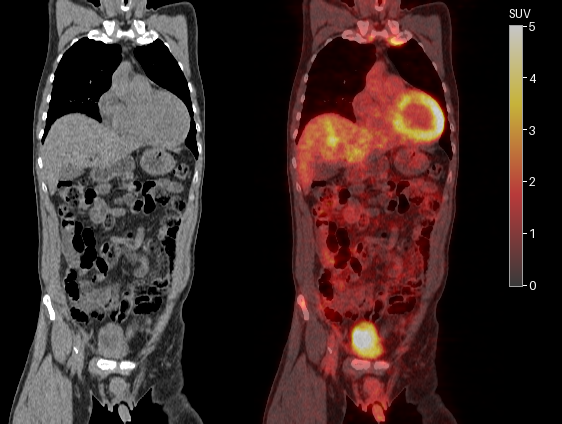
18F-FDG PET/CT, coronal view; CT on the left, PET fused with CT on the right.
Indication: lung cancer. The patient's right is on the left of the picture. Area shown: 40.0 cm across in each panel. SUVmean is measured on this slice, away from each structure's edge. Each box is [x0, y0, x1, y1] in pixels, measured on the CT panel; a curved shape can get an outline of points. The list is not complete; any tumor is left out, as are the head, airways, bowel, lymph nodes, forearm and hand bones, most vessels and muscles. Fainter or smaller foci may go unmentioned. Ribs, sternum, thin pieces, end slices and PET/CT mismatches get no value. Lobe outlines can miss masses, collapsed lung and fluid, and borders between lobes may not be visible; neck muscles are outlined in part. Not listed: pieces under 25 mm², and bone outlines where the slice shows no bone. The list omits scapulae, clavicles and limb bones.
The plane lies in the front part of the trunk.
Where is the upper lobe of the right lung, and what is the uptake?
At [53, 38, 120, 89]; mean SUV 0.3.
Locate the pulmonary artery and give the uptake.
At [131, 75, 148, 87]; mean SUV 1.6.
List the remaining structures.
Lower lobe of the left lung: [193, 137, 197, 157]
Sternum: [116, 30, 138, 42]
Right atrium: [98, 88, 121, 127]; mean SUV 1.5
Aorta: [111, 62, 129, 98]; mean SUV 1.8
Left ventricle: [151, 96, 184, 140]; mean SUV 2.5
Right iliac or femoral artery: [68, 334, 80, 365]
Right ventricle: [113, 86, 152, 138]; mean SUV 1.8
Middle lobe of the right lung: [46, 84, 105, 125]; mean SUV 0.5
Liver: [42, 114, 141, 194]; mean SUV 2.1
Left ribs: [147, 32, 157, 42] and [164, 43, 169, 50] and [178, 62, 182, 70] and [188, 84, 190, 91] and [193, 105, 195, 112] and [195, 124, 199, 130] and [197, 143, 200, 151] and [193, 171, 196, 181]
Right iliac or femoral vein: [76, 343, 83, 365]
Right ribs: [88, 30, 102, 40] and [70, 39, 77, 46] and [57, 54, 61, 61] and [50, 75, 53, 82] and [46, 96, 49, 102] and [43, 113, 45, 119] and [39, 129, 42, 138] and [38, 158, 41, 166] and [42, 184, 45, 190]
Stomach with its contents: [139, 148, 174, 175] and [93, 156, 134, 179]; mean SUV 1.2
Lower lobe of the right lung: [42, 124, 50, 140]
Left pelvic bone: [120, 360, 133, 369]
Right pelvic bone: [97, 358, 115, 369] and [43, 295, 54, 320]; mean SUV 1.5
Upper lobe of the left lung: outline 156,39 159,39 160,42 166,47 185,79 185,83 187,84 188,88 188,98 190,99 190,108 192,109 192,115 191,109 186,104 186,101 183,98 173,91 169,91 165,87 158,85 147,76 134,53 137,47 148,47 and [185, 122, 195, 149]; mean SUV 0.3
Pancreas: [122, 173, 132, 179]
Right iliopsoas muscle: [52, 317, 72, 361]; mean SUV 0.5
Gallbladder: [59, 165, 82, 179]; mean SUV 0.8
Heart muscle: outline 161,90 169,92 179,99 190,122 187,136 176,145 163,145 147,138 139,125 139,105 153,92 160,92; mean SUV 3.4
Focal uptake in the chest, left of the midline, next to the upper lobe of the left lung and the sternum, at [135, 39, 146, 44]: SUV up to 3.2 here.
Further areas of uptake in the abdomen or pelvis: [98, 328, 119, 352]; peak above the display maximum of SUV 5.